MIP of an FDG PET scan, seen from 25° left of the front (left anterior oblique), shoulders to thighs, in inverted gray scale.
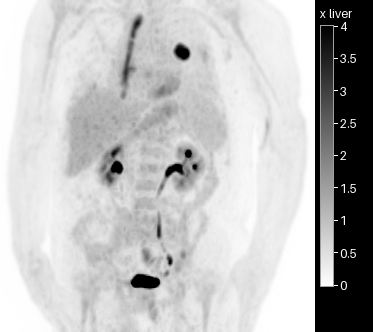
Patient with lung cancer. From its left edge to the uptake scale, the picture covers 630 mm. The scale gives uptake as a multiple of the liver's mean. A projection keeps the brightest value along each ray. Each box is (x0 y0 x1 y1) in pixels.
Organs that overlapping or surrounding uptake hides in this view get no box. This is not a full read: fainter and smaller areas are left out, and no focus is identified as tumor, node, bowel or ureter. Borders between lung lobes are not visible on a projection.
| Structure | Location | Uptake |
|---|---|---|
| heart | (103 56 183 102) | peak uptake 2.2 times the liver's mean |
| liver | (67 85 155 180) | projected value about 1.2 x the liver's mean |
| spleen | (170 91 226 157) | projected value about 0.9 x the liver's mean |
| right kidney | (95 136 128 192) | peak over 4 x liver, where the scale ends |
| left kidney | (164 141 207 197) | peak over 4 x liver, where the scale ends |
| urinary bladder | (124 274 162 290) | peak over 4 x liver, where the scale ends |
Focal uptake in the left lung field, in or next to the left upper lobe, at (172 42 191 62): peak over 4 x liver, where the scale ends. Focal uptake over the sternum, at (129 14 143 39): peak uptake 3.7 times the liver's mean. An area of increased uptake lies over the sternum, covering (119 36 135 87); peak uptake 3.2 times the liver's mean.
Further areas of uptake project over the abdomen or pelvis at (156 219 161 240) and (166 254 173 265); highest among them: peak over 4 x liver, where the scale ends.